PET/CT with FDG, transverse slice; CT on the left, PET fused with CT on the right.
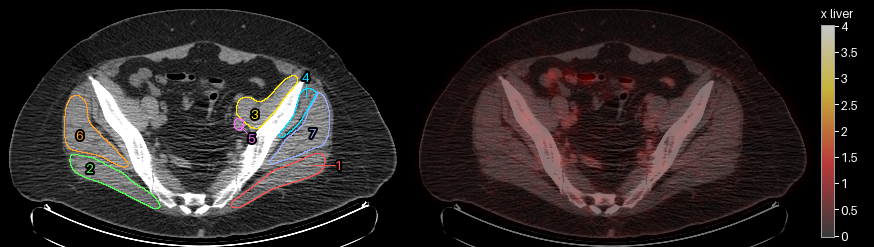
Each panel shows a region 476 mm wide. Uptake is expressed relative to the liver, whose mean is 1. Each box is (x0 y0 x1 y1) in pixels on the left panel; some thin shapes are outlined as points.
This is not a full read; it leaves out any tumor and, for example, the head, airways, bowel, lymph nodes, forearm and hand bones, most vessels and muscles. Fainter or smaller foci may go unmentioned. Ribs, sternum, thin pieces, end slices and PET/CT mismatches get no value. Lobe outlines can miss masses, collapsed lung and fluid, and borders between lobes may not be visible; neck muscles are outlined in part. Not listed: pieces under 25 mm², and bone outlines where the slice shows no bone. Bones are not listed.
The slice passes through the pelvis.
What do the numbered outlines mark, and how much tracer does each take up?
1: left gluteus maximus, mean uptake 0.2 times the liver's
2: right gluteus maximus, mean uptake 0.2 times the liver's
3: left iliopsoas, mean uptake 0.3 times the liver's
4: left gluteus minimus, mean uptake 0.3 times the liver's
5: left external iliac vein
6: right gluteus medius, mean uptake 0.3 times the liver's
7: left gluteus medius, mean uptake 0.3 times the liver's
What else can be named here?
Left iliac artery: (234 95 240 101)
Right external iliac artery: (159 114 165 121)
Right iliac vein: (151 117 160 128)
Right gluteus minimus: outline 86,87 90,88 103,116 123,142 124,150 94,121 83,94; mean uptake 0.4 times the liver's
Right iliopsoas: (104 81 157 129); mean uptake 0.3 times the liver's